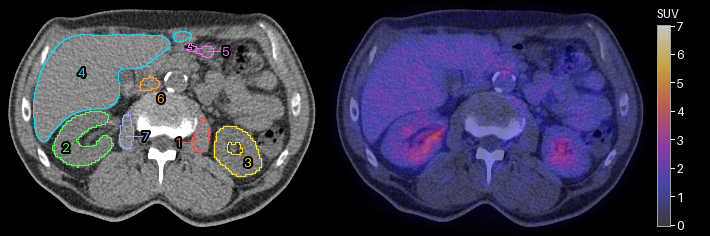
FDG PET/CT, axial slice; CT on the left, PET fused with CT on the right.
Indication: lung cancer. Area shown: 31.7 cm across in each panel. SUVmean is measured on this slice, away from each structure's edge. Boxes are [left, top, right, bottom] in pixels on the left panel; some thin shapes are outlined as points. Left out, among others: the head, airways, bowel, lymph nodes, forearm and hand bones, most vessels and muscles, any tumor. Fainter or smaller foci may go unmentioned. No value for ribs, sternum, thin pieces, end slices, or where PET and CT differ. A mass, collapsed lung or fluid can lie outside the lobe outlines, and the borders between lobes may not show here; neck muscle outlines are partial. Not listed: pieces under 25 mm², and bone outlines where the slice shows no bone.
Abdomen.
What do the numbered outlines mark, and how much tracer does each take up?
1: left psoas muscle, mean SUV 0.8
2: right kidney, mean SUV 2.2, above the liver
3: left kidney, mean SUV 1.9, above the liver
4: liver, mean SUV 1.6
5: stomach with its contents
6: IVC
7: right psoas muscle, mean SUV 0.7
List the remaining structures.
Gallbladder: [119, 69, 131, 85]
Aorta: [165, 69, 187, 91]; mean SUV 1.5, similar to the liver
Left paraspinal muscles: [166, 161, 227, 210]; mean SUV 0.6
Right paraspinal muscles: [91, 160, 156, 204]; mean SUV 0.6
Vertebra: [137, 118, 191, 137] and outline 149,149 156,149 162,154 166,151 175,152 173,159 166,160 162,166 161,182 159,163 155,157 148,156
Right ribs: [22, 97, 30, 119] and [39, 148, 48, 165]
Left ribs: [293, 94, 299, 114] and [277, 149, 287, 164]